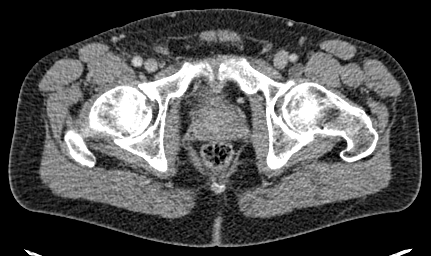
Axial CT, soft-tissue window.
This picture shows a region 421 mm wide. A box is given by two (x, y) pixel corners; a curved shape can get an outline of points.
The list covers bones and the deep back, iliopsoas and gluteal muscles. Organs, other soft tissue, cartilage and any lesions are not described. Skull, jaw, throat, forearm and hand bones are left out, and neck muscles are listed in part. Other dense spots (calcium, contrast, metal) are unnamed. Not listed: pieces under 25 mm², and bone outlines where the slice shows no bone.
Pelvis.
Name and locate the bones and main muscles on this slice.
| Structure | Location |
|---|---|
| left acetabulum, ischium and pubic bone | outline (233, 59) (245, 59) (254, 70) (274, 82) (290, 82) (290, 86) (276, 98) (273, 110) (283, 121) (285, 119) (293, 127) (312, 135) (306, 144) (275, 169) (266, 163) (270, 133) (262, 91) (248, 94) (235, 81) (219, 78) (220, 64) |
| right acetabulum, superior pubic ramus and ischium | outline (186, 62) (207, 62) (212, 72) (210, 77) (194, 77) (187, 89) (167, 104) (162, 133) (167, 167) (165, 171) (159, 171) (144, 158) (117, 144) (116, 139) (135, 135) (156, 120) (159, 104) (151, 100) (139, 84) (175, 75) |
| left femur | (282, 82)-(378, 161) |
| right femur | (65, 85)-(151, 166) |
| left gluteus maximus | (242, 156)-(387, 217) |
| right gluteus maximus | (45, 156)-(192, 217) |
| right gluteus medius | (48, 108)-(67, 146) |
| left iliopsoas | (303, 53)-(344, 95) |
| right iliopsoas | (91, 53)-(132, 78) |